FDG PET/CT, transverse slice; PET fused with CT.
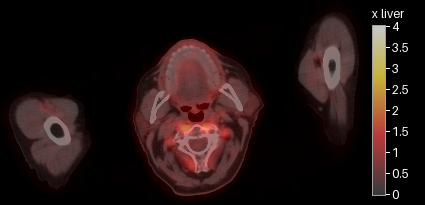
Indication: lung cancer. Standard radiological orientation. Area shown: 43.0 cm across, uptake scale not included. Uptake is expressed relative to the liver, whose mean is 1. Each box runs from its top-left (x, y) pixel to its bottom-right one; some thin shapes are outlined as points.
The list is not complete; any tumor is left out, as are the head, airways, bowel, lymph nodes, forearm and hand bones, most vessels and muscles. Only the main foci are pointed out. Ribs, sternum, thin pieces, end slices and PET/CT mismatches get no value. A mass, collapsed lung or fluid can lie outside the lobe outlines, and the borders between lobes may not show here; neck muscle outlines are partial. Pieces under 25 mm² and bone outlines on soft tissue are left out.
Level of the upper cervical spine.
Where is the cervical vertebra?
At (175, 125) to (217, 172).
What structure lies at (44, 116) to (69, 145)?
Right humerus, mean uptake 0.1 times the liver's.
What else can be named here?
Left humerus: (324, 46) to (339, 87); mean uptake 0.1 times the liver's
A focus of increased uptake lies at the level of the upper neck, right of the midline, next to the spine, at (178, 123) to (191, 131); peak uptake 2.1 times the liver's mean. Focal uptake at the level of the upper neck, near the midline, next to the spine, at (200, 122) to (212, 126): peak uptake 1.9 times the liver's mean. There is a focus of increased uptake at the level of the upper neck, near the midline, next to the spine (peak uptake 1.6 times the liver's mean), at (188, 162) to (194, 167). At the edge of a vertebra, degenerative change or muscle can take up FDG; infection, inflammation or a tumor can look the same.